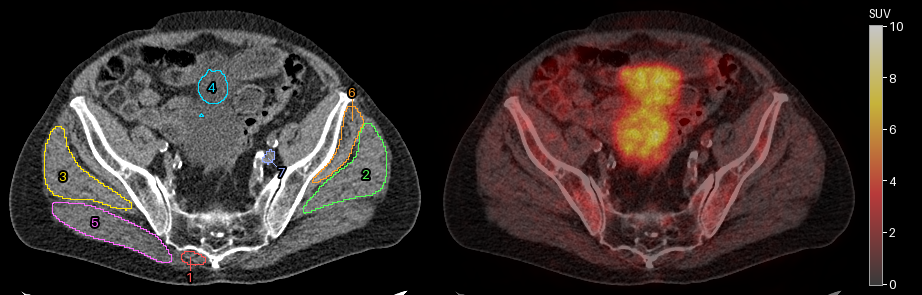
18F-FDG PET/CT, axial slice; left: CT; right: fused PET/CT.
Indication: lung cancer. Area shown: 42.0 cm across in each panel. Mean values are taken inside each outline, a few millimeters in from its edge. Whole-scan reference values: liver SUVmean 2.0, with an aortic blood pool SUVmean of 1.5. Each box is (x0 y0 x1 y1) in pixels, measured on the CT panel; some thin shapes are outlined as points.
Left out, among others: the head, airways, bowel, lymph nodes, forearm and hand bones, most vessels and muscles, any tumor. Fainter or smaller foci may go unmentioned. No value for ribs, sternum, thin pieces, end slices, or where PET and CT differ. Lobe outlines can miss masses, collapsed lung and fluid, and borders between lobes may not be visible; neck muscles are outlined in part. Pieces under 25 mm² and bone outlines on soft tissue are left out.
Pelvis.
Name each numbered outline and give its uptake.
1: right paraspinal muscles, mean SUV 0.9
2: left gluteus medius, mean SUV 0.7
3: right gluteus medius, mean SUV 0.8
4: bladder, SUV up to 8.5 here
5: right gluteus maximus, mean SUV 0.7
6: left gluteus minimus, mean SUV 0.8
7: left iliac vein
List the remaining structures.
Left iliac artery: (267 136 277 147)
Right iliac artery: (156 140 168 151)
Right iliac vein: (164 152 172 165)
Left paraspinal muscles: (232 254 249 264)
Left gluteus maximus: outline 359,203 372,209 371,216 363,224 316,239 280,258 270,258 270,249 306,220 337,213; mean SUV 0.7
Right gluteus minimus: outline 70,114 77,120 91,153 118,180 120,187 113,187 99,178 79,158 65,125 65,117; mean SUV 0.8
Left iliopsoas muscle: (278 92 337 162); mean SUV 0.9
Right iliopsoas muscle: (93 108 154 164); mean SUV 1.2
Left iliac bone: outline 341,92 351,94 352,101 343,111 331,158 309,180 283,230 272,236 267,214 278,190 278,177 287,166 305,157 315,147; mean SUV 1.6
Right iliac bone: outline 76,97 83,97 104,138 118,155 151,174 165,205 168,219 165,228 156,232 121,180 96,158 81,119 70,105; mean SUV 1.9
Sacrum: (158 179 278 268); mean SUV 0.8
On PET there is increased uptake at (182 65 246 160), in or next to the bladder (SUV up to 8.5 here).